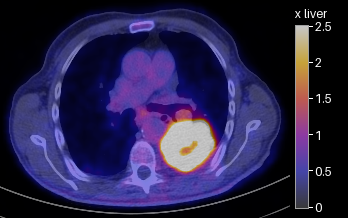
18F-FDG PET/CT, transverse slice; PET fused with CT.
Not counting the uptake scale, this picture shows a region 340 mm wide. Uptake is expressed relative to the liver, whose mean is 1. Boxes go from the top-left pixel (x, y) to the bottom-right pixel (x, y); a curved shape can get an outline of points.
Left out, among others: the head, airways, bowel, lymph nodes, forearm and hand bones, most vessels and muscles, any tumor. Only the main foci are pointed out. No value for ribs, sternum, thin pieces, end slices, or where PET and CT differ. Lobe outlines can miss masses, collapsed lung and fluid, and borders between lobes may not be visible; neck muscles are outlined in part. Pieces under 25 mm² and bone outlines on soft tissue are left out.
Chest.
The right lower lobe is at (65, 116) to (136, 175), mean uptake 0.3 times the liver's. The left upper lobe is at (160, 31) to (227, 140), mean uptake 0.3 times the liver's. The right upper lobe is at (60, 32) to (146, 134), mean uptake 0.2 times the liver's. Aorta (123, 50) to (149, 76) and (145, 118) to (164, 135) and (142, 126) to (156, 144): mean uptake 0.7 times the liver's. Pulmonary artery, (117, 51) to (173, 106), mean uptake 0.7 times the liver's. Left deep back muscles: (151, 185) to (176, 195). Right deep back muscles: (112, 186) to (141, 196). Left scapula at outline (254, 120) (259, 121) (258, 126) (247, 134) (245, 144) (232, 162) (216, 175) (217, 170) (230, 162) (237, 154) (246, 137) (246, 126). The right scapula is at outline (32, 135) (38, 135) (45, 140) (46, 154) (49, 160) (63, 177) (74, 183) (76, 189) (54, 170) (45, 156) (43, 147) (31, 139). Sternum: (129, 21) to (153, 32). Vertebrae (parts of two levels), (119, 142) to (162, 185) and (142, 185) to (148, 191), mean uptake 0.7 times the liver's. The right ribs are at (62, 45) to (81, 73) and (55, 83) to (60, 98) and (53, 106) to (58, 121) and (55, 131) to (63, 149) and (66, 160) to (89, 180). Left ribs: (205, 39) to (225, 67) and (228, 81) to (233, 96) and (229, 102) to (234, 115) and (225, 121) to (233, 138) and (208, 145) to (224, 171).
An area of increased uptake lies in the chest, left of the midline, next to the left upper lobe, covering (159, 117) to (216, 172); peak above 2.5 times the liver's mean, the top of the scale.